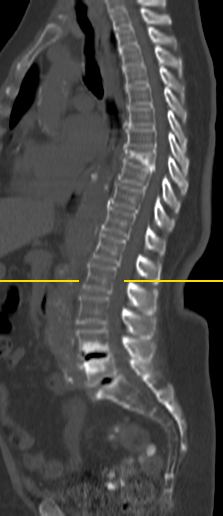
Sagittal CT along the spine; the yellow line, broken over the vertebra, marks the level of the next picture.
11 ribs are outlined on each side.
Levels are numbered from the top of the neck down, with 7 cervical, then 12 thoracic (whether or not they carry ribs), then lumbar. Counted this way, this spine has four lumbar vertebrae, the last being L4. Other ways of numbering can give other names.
The line crosses the L1 vertebral body.
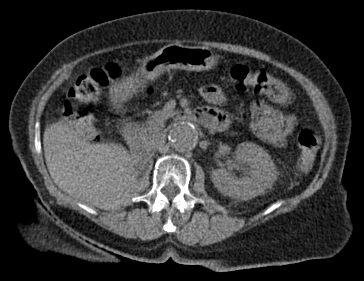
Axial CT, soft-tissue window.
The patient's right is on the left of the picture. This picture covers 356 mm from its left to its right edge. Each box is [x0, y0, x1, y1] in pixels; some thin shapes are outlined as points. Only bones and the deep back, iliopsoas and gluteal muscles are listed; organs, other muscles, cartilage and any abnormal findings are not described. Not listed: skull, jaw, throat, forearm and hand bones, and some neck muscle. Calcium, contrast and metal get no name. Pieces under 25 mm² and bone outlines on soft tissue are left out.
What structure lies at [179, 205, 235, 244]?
Left deep back muscles.
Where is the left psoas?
At [194, 166, 203, 191].
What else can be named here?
Right deep back muscles: [108, 206, 163, 238]
Right psoas: [139, 171, 147, 188]
L1 vertebra: [133, 154, 198, 210]
Left 11th rib: [267, 202, 281, 211]
Right 10th rib: [36, 123, 39, 148]
Part of T12: [164, 220, 175, 230] and [157, 202, 164, 210] and [177, 203, 183, 210]